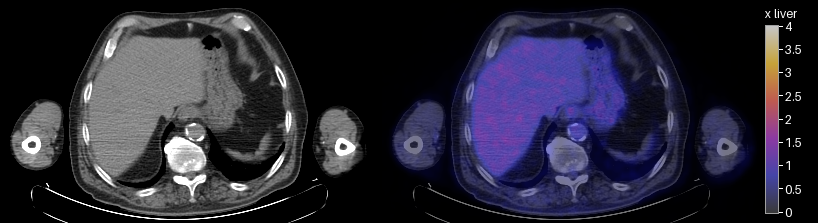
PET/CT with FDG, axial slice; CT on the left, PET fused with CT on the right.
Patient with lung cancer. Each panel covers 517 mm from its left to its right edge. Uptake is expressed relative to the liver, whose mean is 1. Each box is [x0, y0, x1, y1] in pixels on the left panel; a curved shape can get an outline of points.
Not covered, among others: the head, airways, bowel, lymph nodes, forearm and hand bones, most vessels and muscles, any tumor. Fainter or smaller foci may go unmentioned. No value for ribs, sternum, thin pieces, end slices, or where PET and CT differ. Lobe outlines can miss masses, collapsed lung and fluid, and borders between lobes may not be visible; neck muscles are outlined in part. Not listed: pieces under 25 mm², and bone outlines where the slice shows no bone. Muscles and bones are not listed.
Level of the lung bases and upper abdomen.
Anatomy and uptake:
Liver: [89, 36, 203, 175]; mean uptake on this slice 1.0 times the whole liver's mean
Lower lobe of the left lung: outline 209,133 225,157 244,166 261,166 279,152 279,154 257,177 232,180 226,177 209,157 211,149
Lower lobe of the right lung: outline 164,158 164,170 160,177 153,183 145,186 134,186 123,183 132,184 152,180 160,172 and [163, 124, 172, 141]
Spleen: outline 266,134 269,135 268,146 261,156 246,160 234,157 231,154 231,151 235,151 242,155 250,153 254,156 260,140
Stomach with its contents: [199, 34, 242, 129]; about 0.9 x liver
Aorta: [186, 123, 205, 139]; about 0.9 x liver
IVC: [162, 112, 167, 116]